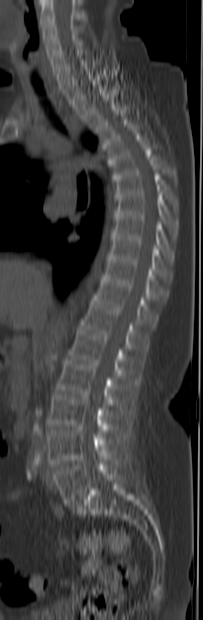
CT, side view through the middle of the spine, bone window.
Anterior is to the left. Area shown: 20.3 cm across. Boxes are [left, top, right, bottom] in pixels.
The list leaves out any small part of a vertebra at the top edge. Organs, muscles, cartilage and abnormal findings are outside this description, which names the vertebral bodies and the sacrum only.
C2: [40, 0, 54, 24] (only partly shown). The C3 vertebra is at [42, 25, 56, 39]. C4 at [48, 40, 61, 54]. C5: [52, 55, 65, 70]. C6: [57, 70, 70, 85]. The C7 vertebra is at [67, 85, 80, 100]. T1: [76, 99, 92, 115]. The T2 vertebra is at [88, 114, 103, 129]. T3 at [101, 129, 114, 141]. T4: [108, 143, 126, 159]. T5: [113, 160, 136, 174]. The T6 vertebra is at [117, 178, 141, 194]. The T7 vertebra is at [119, 195, 143, 214]. T8 at [115, 215, 143, 239]. T9 at [111, 240, 140, 259]. T10 at [107, 260, 136, 284]. The T11 vertebra is at [95, 285, 129, 306]. T12 at [84, 308, 116, 331]. L1: [73, 334, 106, 360]. L2 at [57, 360, 94, 395]. L3 at [49, 400, 85, 424]. L4: [47, 430, 82, 459]. L5: [55, 465, 89, 499]. The sacrum and coccyx are at [77, 480, 163, 604].